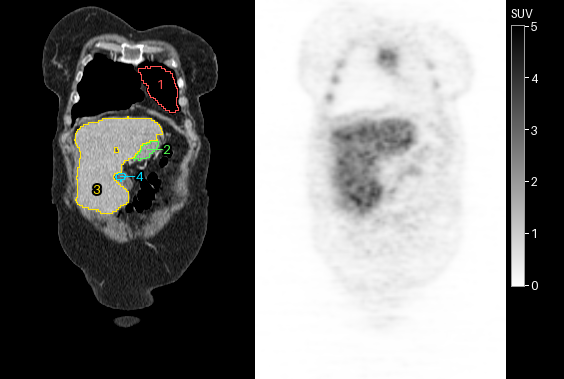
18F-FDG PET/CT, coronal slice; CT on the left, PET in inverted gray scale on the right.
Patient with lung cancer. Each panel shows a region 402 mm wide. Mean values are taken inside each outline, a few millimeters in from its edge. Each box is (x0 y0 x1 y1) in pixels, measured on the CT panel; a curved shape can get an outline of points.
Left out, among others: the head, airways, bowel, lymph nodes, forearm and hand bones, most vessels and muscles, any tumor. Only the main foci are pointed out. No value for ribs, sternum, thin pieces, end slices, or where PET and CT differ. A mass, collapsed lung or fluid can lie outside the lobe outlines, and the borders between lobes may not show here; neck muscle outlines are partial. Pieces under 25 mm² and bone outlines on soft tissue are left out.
The plane lies in the front part of the trunk.
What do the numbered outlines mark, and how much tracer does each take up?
1: upper lobe of the left lung, mean SUV 0.4
2: stomach with its contents, mean SUV 2.0
3: liver, mean SUV 2.5
4: gallbladder
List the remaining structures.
Sternum: (122 43 142 63)
Right ribs: (77 73 81 80) and (71 94 78 100)
Left ribs: (172 62 174 67) and (179 79 182 87)